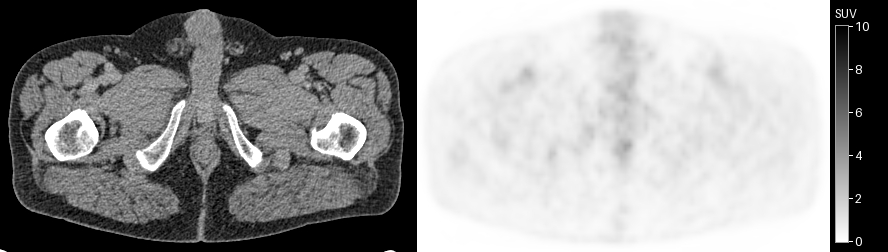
[18F]FDG PET/CT, transverse slice; CT on the left, PET in inverted gray scale on the right.
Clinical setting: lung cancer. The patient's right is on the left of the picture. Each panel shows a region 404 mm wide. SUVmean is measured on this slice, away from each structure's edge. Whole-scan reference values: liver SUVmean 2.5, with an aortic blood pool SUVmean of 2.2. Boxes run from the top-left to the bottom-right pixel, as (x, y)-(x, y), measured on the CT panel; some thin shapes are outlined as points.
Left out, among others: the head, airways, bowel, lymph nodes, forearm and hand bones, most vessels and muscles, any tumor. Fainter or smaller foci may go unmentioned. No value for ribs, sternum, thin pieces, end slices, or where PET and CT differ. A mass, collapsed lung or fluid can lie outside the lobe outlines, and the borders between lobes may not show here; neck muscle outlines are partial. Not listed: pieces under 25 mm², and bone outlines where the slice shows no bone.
Pelvis.
The left gluteus maximus is at (232, 168)-(360, 219), SUVmean 0.6. Right gluteus maximus (41, 168)-(176, 219): SUVmean 0.6. The right iliopsoas is at (78, 93)-(97, 113), SUVmean 1.0. The left inferior pubic (ischiopubic) ramus and ischium are at outline (223, 105) (230, 106) (242, 135) (259, 149) (260, 162) (254, 167) (238, 152), SUVmean 1.1. Right inferior pubic (ischiopubic) ramus and ischium outline (181, 100) (182, 112) (167, 156) (154, 170) (144, 168) (137, 158) (138, 149) (147, 148) (164, 132) (172, 109): SUVmean 1.1. Left femur (311, 112)-(366, 159): SUVmean 0.8. The right femur is at (45, 109)-(98, 160), SUVmean 0.9.